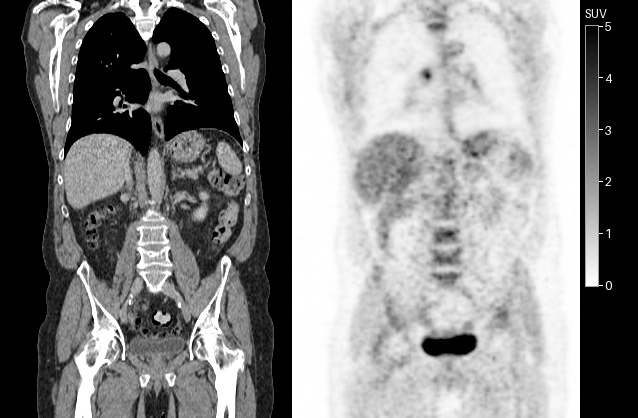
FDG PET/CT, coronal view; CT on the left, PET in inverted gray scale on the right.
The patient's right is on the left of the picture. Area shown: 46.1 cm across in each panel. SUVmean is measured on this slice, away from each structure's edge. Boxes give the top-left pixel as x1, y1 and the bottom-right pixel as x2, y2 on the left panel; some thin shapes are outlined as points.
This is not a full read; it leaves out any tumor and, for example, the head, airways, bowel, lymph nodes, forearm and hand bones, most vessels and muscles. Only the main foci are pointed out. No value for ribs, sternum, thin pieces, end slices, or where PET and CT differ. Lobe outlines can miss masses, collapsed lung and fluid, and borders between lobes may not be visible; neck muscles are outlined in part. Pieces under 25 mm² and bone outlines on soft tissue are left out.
The plane lies in the middle of the trunk.
Left adrenal gland: x1=171 y1=167 x2=180 y2=181. Urinary bladder, x1=130 y1=336 x2=183 y2=355, peak above SUV 5, the top of the scale. Left kidney at x1=193 y1=206 x2=206 y2=218 and x1=200 y1=193 x2=206 y2=200. Liver, x1=64 y1=135 x2=131 y2=209, SUVmean 2.2. Left lower lobe x1=165 y1=69 x2=241 y2=143: SUVmean 0.3. Right lower lobe x1=64 y1=69 x2=150 y2=155: SUVmean 0.4. Left upper lobe x1=153 y1=7 x2=221 y2=74: SUVmean 0.4. Right upper lobe x1=73 y1=13 x2=145 y2=91: SUVmean 0.4. The pancreas is at x1=186 y1=172 x2=196 y2=179. Spleen x1=216 y1=142 x2=241 y2=175: SUVmean 1.8. The stomach is at x1=169 y1=131 x2=204 y2=162, SUVmean 2.4; in or next to it: peak SUV 4.4 in this picture. Left atrium at x1=140 y1=96 x2=159 y2=110. Aorta x1=146 y1=148 x2=161 y2=198 and x1=156 y1=43 x2=169 y2=55: SUVmean 1.9. The left iliac vein is at x1=162 y1=281 x2=180 y2=299 and x1=181 y1=302 x2=190 y2=321, SUVmean 1.3. Right iliac vein x1=131 y1=276 x2=142 y2=293 and x1=120 y1=306 x2=126 y2=321: SUVmean 1.1. Inferior vena cava at x1=125 y1=167 x2=131 y2=192. Portal and splenic vein: x1=181 y1=169 x2=199 y2=175. The pulmonary artery is at x1=168 y1=71 x2=186 y2=87, SUVmean 1.7. Left gluteus medius x1=228 y1=268 x2=248 y2=342: SUVmean 1.3. The right gluteus medius is at x1=56 y1=276 x2=81 y2=351, SUVmean 1.0. Left gluteus minimus x1=219 y1=296 x2=235 y2=344: SUVmean 1.1. The right gluteus minimus is at x1=74 y1=289 x2=91 y2=346, SUVmean 1.1. Left iliopsoas x1=168 y1=223 x2=220 y2=314: SUVmean 0.9. The right iliopsoas is at outline 131,227 134,246 133,276 128,290 119,304 117,318 114,318 94,295 90,286 89,272 92,270 96,278 106,287 110,287 113,284 118,257 124,245 126,234, SUVmean 0.9. The left ilium and acetabulum are at outline 224,255 229,259 230,263 218,306 217,325 220,333 218,336 203,336 199,342 195,342 192,345 191,359 189,343 193,328 203,309 214,297 220,286 221,261, SUVmean 1.7. Left pubic bone, x1=165 y1=371 x2=174 y2=385, SUVmean 1.5. Right ilium and acetabulum outline 83,261 87,264 89,288 100,302 100,305 113,317 119,326 124,345 123,359 117,345 109,338 96,338 92,335 92,330 94,329 92,304 85,290 85,285 77,273: SUVmean 1.7. The right pubic bone is at x1=139 y1=373 x2=148 y2=387. The right clavicle is at x1=56 y1=0 x2=80 y2=8, SUVmean 0.7. Left femur, x1=195 y1=334 x2=243 y2=417, SUVmean 0.9. Right femur x1=74 y1=336 x2=117 y2=417: SUVmean 1.1. Left scapula outline 204,0 230,0 231,3 233,4 233,5 235,7 235,10 233,13 233,21 235,22 238,28 238,33 239,34 239,63 242,67 243,69 243,72 244,73 244,83 242,87 241,85 241,79 240,78 240,67 239,66 239,60 237,59 236,52 234,50 234,47 232,46 231,39 229,36 229,34 228,33 228,30 226,27 226,24 225,23 225,21 223,20 222,18 221,18 220,15 218,14 217,12 214,12 213,10 209,10 209,9 207,8 207,7 205,5 204,5: SUVmean 1.0. The right scapula is at outline 71,9 77,9 78,16 75,23 69,26 61,39 56,94 58,106 56,108 52,100 49,81 50,54 56,40 54,26 51,25 51,22 60,13 69,13 and x1=34 y1=0 x2=55 y2=12, SUVmean 1.3. Vertebrae (parts of 8 levels) x1=130 y1=0 x2=138 y2=1 and x1=151 y1=0 x2=158 y2=1 and x1=121 y1=0 x2=167 y2=20 and x1=136 y1=21 x2=153 y2=35 and x1=142 y1=36 x2=147 y2=40 and x1=143 y1=212 x2=163 y2=220 and x1=137 y1=225 x2=167 y2=245 and x1=137 y1=246 x2=171 y2=267 and x1=140 y1=272 x2=169 y2=290: SUVmean 2.8. The right ribs are at x1=112 y1=4 x2=119 y2=6 and x1=85 y1=21 x2=91 y2=29 and x1=75 y1=39 x2=81 y2=48 and x1=71 y1=56 x2=76 y2=65 and x1=69 y1=75 x2=73 y2=81 and x1=68 y1=94 x2=72 y2=104 and x1=66 y1=118 x2=70 y2=132 and x1=59 y1=150 x2=63 y2=160 and x1=57 y1=176 x2=61 y2=185 and x1=61 y1=204 x2=67 y2=216. Left ribs: x1=167 y1=0 x2=182 y2=6 and x1=156 y1=17 x2=158 y2=21 and x1=200 y1=17 x2=208 y2=23 and x1=212 y1=32 x2=217 y2=40 and x1=217 y1=47 x2=222 y2=55 and x1=222 y1=64 x2=227 y2=72 and x1=228 y1=86 x2=232 y2=96 and x1=234 y1=112 x2=239 y2=125 and x1=242 y1=142 x2=247 y2=153 and x1=247 y1=167 x2=249 y2=175 and x1=244 y1=195 x2=250 y2=203.
A focus of increased uptake lies in the right lung field, in or next to the right lower lobe, at x1=131 y1=71 x2=138 y2=78; peak SUV 4.7 in this picture.